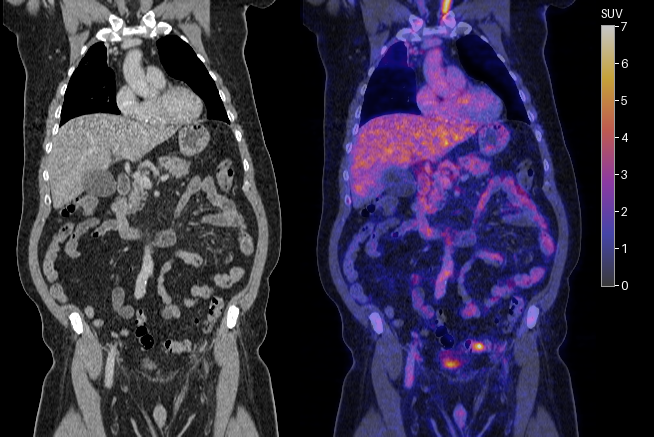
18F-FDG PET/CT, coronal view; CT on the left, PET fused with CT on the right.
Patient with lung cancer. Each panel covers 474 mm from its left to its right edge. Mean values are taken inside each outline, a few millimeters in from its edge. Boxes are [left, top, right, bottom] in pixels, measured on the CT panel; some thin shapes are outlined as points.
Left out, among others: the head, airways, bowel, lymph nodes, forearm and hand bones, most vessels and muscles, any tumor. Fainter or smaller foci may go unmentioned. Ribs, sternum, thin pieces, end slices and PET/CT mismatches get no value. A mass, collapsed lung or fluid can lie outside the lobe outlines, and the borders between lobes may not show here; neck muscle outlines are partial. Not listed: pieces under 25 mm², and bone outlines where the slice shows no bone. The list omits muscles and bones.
The plane lies in the middle of the trunk.
Structures:
Bladder: [143, 362, 154, 368]
Gallbladder: [82, 171, 114, 196]; mean SUV 1.1, well below the liver
Liver: [48, 113, 177, 207]; mean SUV 3.1
Lower lobe of the left lung: [223, 120, 228, 123]
Lower lobe of the right lung: [60, 109, 92, 125]
Middle lobe of the right lung: [62, 81, 118, 113]; mean SUV 0.6, well below the liver
Upper lobe of the left lung: outline 166,36 172,36 184,41 200,60 208,76 213,81 227,119 208,117 208,109 203,99 188,83 178,78 173,78 168,74 161,63 161,53 157,48 157,41; mean SUV 0.4, well below the liver
Upper lobe of the right lung: [70, 43, 114, 83]; mean SUV 0.9, well below the liver
Pancreas: [157, 158, 189, 179] and [125, 182, 146, 213]; mean SUV 2.5, below the liver
Stomach with its contents: [178, 124, 210, 155]; mean SUV 1.9, below the liver
Heart muscle: [153, 84, 202, 123]; mean SUV 2.1, below the liver
Right atrium: [115, 86, 141, 119]; mean SUV 2.6, below the liver
Left ventricle: [166, 92, 197, 119]; mean SUV 2.1, below the liver
Right ventricle: [138, 101, 165, 125]; mean SUV 2.8, similar to the liver
Aorta: [123, 51, 152, 98] and [142, 246, 152, 271]; mean SUV 2.6, below the liver
Left external iliac or femoral artery: [204, 362, 207, 370]
Right external iliac or femoral artery: [105, 345, 114, 385]; mean SUV 2.2, below the liver
Right iliac artery: [134, 270, 147, 297]; mean SUV 2.6, below the liver
Portal or splenic vein: [134, 174, 151, 187] and [161, 174, 168, 181] and [112, 148, 117, 153]; mean SUV 2.9, similar to the liver
Pulmonary trunk: [145, 66, 164, 89]; mean SUV 2.1, below the liver
Focal uptake in the lower neck, left of the midline, next to the left clavicle, at [142, 0, 149, 12]: SUV up to 6.7 here.
Further areas of uptake in the abdomen or pelvis: [174, 343, 181, 348]; peak above the display maximum of SUV 7.